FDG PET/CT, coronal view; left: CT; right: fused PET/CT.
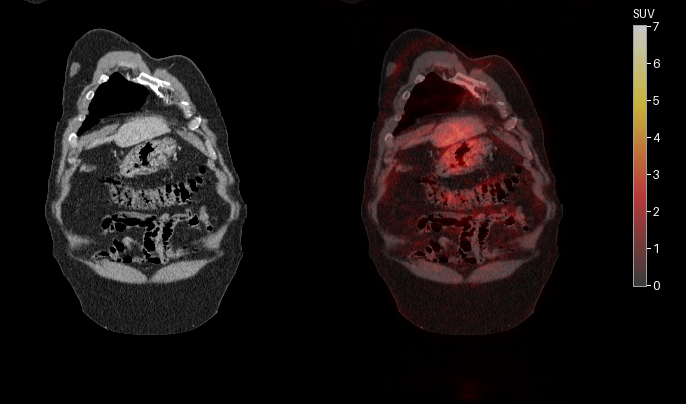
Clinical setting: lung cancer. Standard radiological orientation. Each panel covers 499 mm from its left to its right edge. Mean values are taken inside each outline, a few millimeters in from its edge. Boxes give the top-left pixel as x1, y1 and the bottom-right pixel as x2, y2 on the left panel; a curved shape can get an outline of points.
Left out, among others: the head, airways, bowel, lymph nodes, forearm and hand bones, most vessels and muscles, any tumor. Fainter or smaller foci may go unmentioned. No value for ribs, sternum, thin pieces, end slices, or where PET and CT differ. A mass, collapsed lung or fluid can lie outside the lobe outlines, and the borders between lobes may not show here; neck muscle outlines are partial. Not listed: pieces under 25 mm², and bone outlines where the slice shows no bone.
The plane lies in the front part of the trunk.
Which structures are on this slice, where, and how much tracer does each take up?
The gallbladder is at x1=85 y1=165 x2=93 y2=170. Liver, x1=88 y1=117 x2=170 y2=148, SUVmean 2.0. The right middle lobe is at x1=77 y1=78 x2=146 y2=133, SUVmean 0.4. Right upper lobe at x1=107 y1=74 x2=121 y2=82. Stomach x1=120 y1=138 x2=175 y2=176: SUVmean 1.8. The sternum is at x1=137 y1=72 x2=159 y2=92. The right ribs are at x1=99 y1=74 x2=107 y2=81 and x1=86 y1=91 x2=93 y2=98.